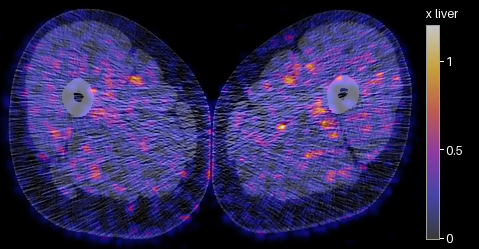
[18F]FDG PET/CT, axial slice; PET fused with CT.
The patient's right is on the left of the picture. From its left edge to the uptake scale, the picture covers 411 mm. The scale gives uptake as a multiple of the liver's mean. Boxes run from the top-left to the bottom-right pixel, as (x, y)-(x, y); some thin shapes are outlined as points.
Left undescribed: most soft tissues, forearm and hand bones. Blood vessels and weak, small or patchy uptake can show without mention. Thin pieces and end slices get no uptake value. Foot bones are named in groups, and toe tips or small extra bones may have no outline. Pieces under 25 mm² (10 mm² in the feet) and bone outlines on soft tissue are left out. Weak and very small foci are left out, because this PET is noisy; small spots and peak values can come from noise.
The slice passes through the thighs.
Outlined structures:
- Left femur: (327, 75)-(359, 114); mean uptake 0.1 times the liver's
- Right femur: (62, 78)-(93, 117); mean uptake 0.1 times the liver's